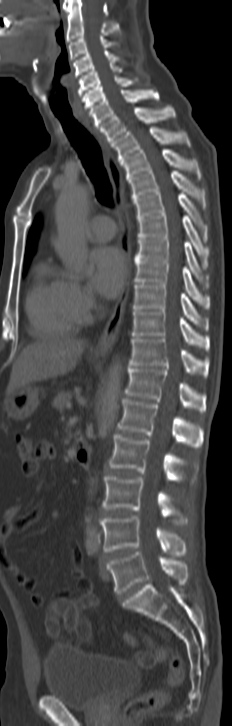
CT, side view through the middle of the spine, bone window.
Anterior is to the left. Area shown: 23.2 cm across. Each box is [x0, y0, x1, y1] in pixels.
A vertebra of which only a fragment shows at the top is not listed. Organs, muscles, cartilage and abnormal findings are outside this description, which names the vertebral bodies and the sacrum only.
The vertebral bodies shown are:
- C2: [66, 0, 83, 41] (only partly shown)
- C3: [69, 40, 86, 55]
- C4: [74, 57, 92, 72]
- C5: [81, 73, 98, 88]
- C6: [84, 88, 102, 104]
- C7: [90, 102, 111, 121]
- T1: [102, 119, 124, 139]
- T2: [114, 135, 136, 156]
- T3: [125, 153, 147, 175]
- T4: [131, 174, 157, 194]
- T5: [136, 195, 163, 215]
- T6: [139, 216, 167, 236]
- T7: [139, 240, 169, 260]
- T8: [136, 261, 167, 281]
- T9: [135, 285, 166, 308]
- T10: [134, 312, 164, 335]
- T11: [132, 339, 167, 365]
- T12: [127, 369, 166, 398]
- L1: [120, 400, 157, 431]
- L2: [110, 436, 147, 469]
- L3: [104, 477, 142, 508]
- L4: [102, 518, 138, 550]
- L5: [109, 554, 146, 591]
- Sacrum and coccyx: [122, 582, 206, 716]